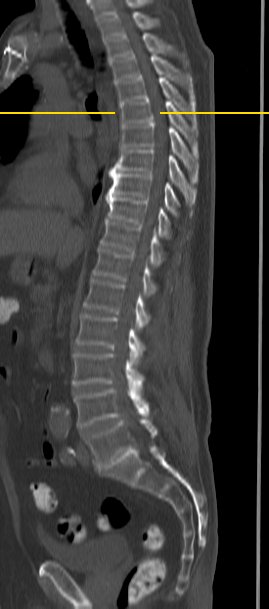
The yellow line on this side view shows where the following axial slice lies.
The line runs through the body of T6.
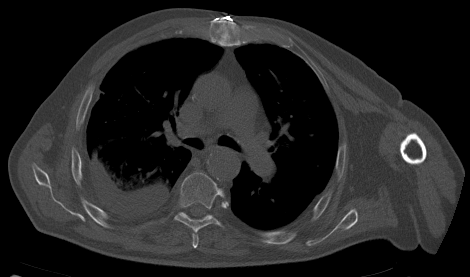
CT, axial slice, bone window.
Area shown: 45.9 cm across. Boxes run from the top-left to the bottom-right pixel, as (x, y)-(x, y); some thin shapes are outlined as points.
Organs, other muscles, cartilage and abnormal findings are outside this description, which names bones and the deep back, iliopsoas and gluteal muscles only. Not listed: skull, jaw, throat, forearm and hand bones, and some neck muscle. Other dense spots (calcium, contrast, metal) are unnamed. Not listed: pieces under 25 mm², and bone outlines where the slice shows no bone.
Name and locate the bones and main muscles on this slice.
| Structure | Location |
|---|---|
| part of T5 | (193, 234)-(198, 247) |
| T6 vertebra | (181, 172)-(223, 208) and outline (181, 212) (195, 220) (212, 216) (225, 228) (212, 222) (195, 231) (189, 225) (173, 219) |
| left 3rd rib | (290, 43)-(328, 90) |
| left 4th rib | (336, 145)-(345, 181) |
| left 5th rib | (312, 194)-(329, 221) |
| left 6th rib | (261, 231)-(294, 244) and (218, 201)-(227, 211) |
| right 4th rib | (76, 86)-(92, 130) |
| right 5th rib | (72, 149)-(81, 185) |
| right 6th rib | (82, 200)-(109, 227) |
| sternum | (209, 19)-(243, 45) |
| left humerus | (400, 132)-(426, 164) |
| left scapula | outline (352, 208) (354, 208) (357, 212) (357, 219) (353, 225) (346, 229) (335, 230) (319, 242) (312, 245) (307, 243) (309, 240) (316, 240) (326, 236) |
| right scapula | outline (33, 165) (47, 173) (54, 197) (69, 210) (82, 215) (84, 219) (71, 213) (53, 199) (50, 190) (37, 182) (32, 169) |
| left deep back muscles | (201, 228)-(237, 250) |
| right deep back muscles | (153, 225)-(189, 247) |